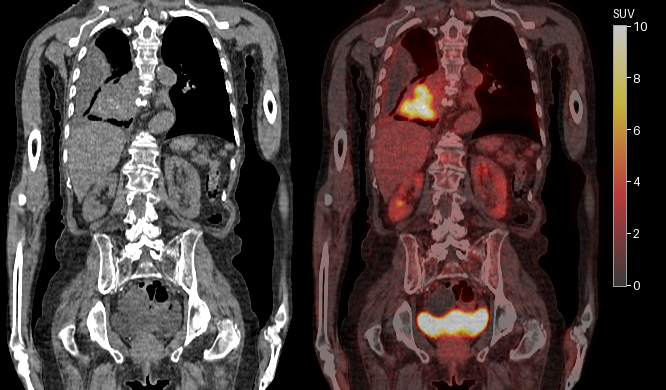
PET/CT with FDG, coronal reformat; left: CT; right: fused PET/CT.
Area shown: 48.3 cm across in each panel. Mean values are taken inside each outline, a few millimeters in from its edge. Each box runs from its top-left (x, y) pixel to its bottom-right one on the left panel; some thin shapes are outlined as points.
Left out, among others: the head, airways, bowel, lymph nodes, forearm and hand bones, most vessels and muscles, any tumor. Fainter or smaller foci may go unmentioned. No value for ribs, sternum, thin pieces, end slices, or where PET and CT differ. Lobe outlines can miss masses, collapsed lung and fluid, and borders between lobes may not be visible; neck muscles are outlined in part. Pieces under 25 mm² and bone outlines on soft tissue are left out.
The plane lies in the back part of the trunk.
| Structure | Location | Uptake |
|---|---|---|
| urinary bladder | (112, 309) to (148, 335) and (151, 326) to (153, 329) | peak above SUV 10, the top of the scale |
| left kidney | (165, 156) to (199, 218) | SUVmean 2.3 |
| right kidney | (82, 172) to (117, 220) | SUVmean 2.9 |
| liver | (68, 122) to (125, 201) | SUVmean 2.0 |
| left lower lobe | (162, 24) to (234, 140) | SUVmean 0.5 |
| right lower lobe | outline (107, 58) (111, 64) (113, 62) (114, 64) (125, 64) (129, 60) (131, 66) (127, 72) (123, 72) (120, 76) (114, 77) (118, 79) (117, 81) (113, 81) (115, 80) (114, 78) (105, 81) (111, 76) (113, 70) and (104, 118) to (131, 126) and (83, 88) to (99, 115) and (87, 114) to (100, 119) | - |
| left upper lobe | (171, 17) to (221, 72) | SUVmean 0.5 |
| right upper lobe | (95, 28) to (130, 63) | SUVmean 0.8 |
| pancreas | (194, 157) to (208, 162) | - |
| spleen | (220, 150) to (226, 155) and (170, 141) to (175, 147) | - |
| stomach | (173, 137) to (195, 149) and (198, 144) to (205, 151) | SUVmean 1.9 |
| aorta | (148, 112) to (174, 132) and (156, 66) to (176, 87) | SUVmean 1.8 |
| portal and splenic vein | (196, 154) to (203, 156) | - |
| left deep back muscles | (149, 2) to (164, 20) and (165, 214) to (173, 220) | SUVmean 1.2 |
| right deep back muscles | (125, 6) to (141, 23) | SUVmean 1.0 |
| left gluteus maximus | outline (217, 274) (220, 274) (226, 281) (237, 304) (238, 314) (233, 312) (219, 288) and (217, 371) to (225, 389) | SUVmean 0.7 |
| right gluteus maximus | outline (79, 272) (82, 272) (83, 276) (59, 325) (55, 325) (60, 294) (69, 281) and (64, 360) to (78, 389) | SUVmean 0.7 |
| left gluteus medius | outline (198, 242) (208, 246) (213, 259) (213, 265) (209, 270) (211, 280) (222, 292) (231, 309) (231, 316) (225, 316) (217, 302) (207, 297) (201, 286) (200, 279) (196, 275) (196, 244) | SUVmean 0.8 |
| right gluteus medius | (82, 242) to (98, 295) | SUVmean 0.8 |
| left gluteus minimus | (204, 298) to (220, 314) | - |
| left psoas | (157, 174) to (164, 194) | - |
| right psoas | (112, 178) to (123, 213) | SUVmean 0.7 |
| left hip bone | (178, 229) to (209, 344) | SUVmean 1.0 |
| left inferior pubic (ischiopubic) ramus and ischium | (170, 347) to (181, 361) | SUVmean 1.0 |
| right ilium | (93, 232) to (114, 293) | SUVmean 1.4 |
| right hip bone | outline (97, 302) (100, 302) (103, 306) (103, 312) (105, 313) (108, 346) (120, 352) (122, 356) (120, 363) (117, 363) (106, 348) (102, 348) (96, 340) (90, 338) (87, 325) (88, 313) | SUVmean 0.5 |
| sacrum | (149, 246) to (178, 282) and (115, 247) to (140, 286) and (131, 262) to (160, 278) | SUVmean 1.3 |
| left femur | (204, 321) to (239, 359) | SUVmean 0.5 |
| right femur | (59, 324) to (76, 353) | SUVmean 0.4 |
| left humerus | (264, 90) to (275, 123) | SUVmean 0.5 |
| right humerus | (27, 127) to (40, 171) and (18, 195) to (25, 205) | SUVmean 0.5 |
| left scapula | outline (185, 0) (187, 0) (191, 6) (198, 7) (199, 9) (201, 7) (202, 9) (210, 11) (215, 21) (226, 21) (226, 29) (218, 29) (217, 24) (208, 12) (204, 12) (203, 10) (201, 12) (200, 10) (196, 10) (195, 8) (186, 5) | - |
| right scapula | outline (101, 6) (105, 6) (106, 10) (103, 11) (100, 18) (97, 18) (96, 20) (91, 21) (90, 23) (86, 23) (80, 32) (79, 38) (75, 46) (70, 46) (69, 41) (71, 37) (76, 37) (79, 35) (82, 24) (84, 22) (95, 19) (96, 17) (98, 17) (101, 14) (101, 9) (98, 8) | - |
| vertebrae (parts of 13 levels) | (144, 9) to (147, 16) and (160, 11) to (166, 18) and (138, 17) to (157, 27) and (134, 26) to (156, 44) and (135, 47) to (156, 63) and (136, 62) to (155, 76) and (140, 77) to (152, 89) and (140, 92) to (147, 95) and (132, 135) to (155, 145) and (127, 148) to (157, 170) and (124, 169) to (156, 190) and (126, 191) to (136, 203) and outline (147, 193) (150, 193) (151, 195) (155, 195) (156, 197) (158, 197) (159, 200) (156, 201) (155, 203) (151, 203) (148, 206) (146, 212) (147, 218) (145, 218) (145, 214) (147, 209) (146, 205) and (149, 206) to (156, 220) and (123, 210) to (133, 222) and (129, 217) to (155, 239) and (156, 227) to (160, 235) and (125, 231) to (128, 237) and outline (142, 234) (144, 234) (151, 242) (160, 240) (156, 247) (157, 250) (145, 243) (137, 248) (129, 248) (127, 246) (128, 244) (136, 244) | SUVmean 1.7 |
| right ribs | outline (107, 19) (112, 19) (113, 23) (107, 23) (106, 25) (100, 27) (90, 35) (95, 26) (97, 26) (102, 21) (106, 21) and (123, 28) to (130, 35) and (132, 41) to (135, 48) and (78, 47) to (85, 59) and (73, 69) to (78, 81) and (70, 86) to (75, 98) and (68, 103) to (72, 117) and (64, 126) to (68, 138) and (63, 150) to (66, 160) and (67, 178) to (70, 186) | - |
| left ribs | outline (170, 11) (193, 11) (202, 17) (208, 25) (203, 21) (196, 20) (192, 16) (173, 16) and (158, 24) to (164, 33) and (212, 39) to (219, 48) and (220, 58) to (226, 70) and (226, 81) to (230, 93) and (229, 105) to (234, 117) and (233, 129) to (238, 145) and (231, 159) to (234, 168) and (222, 191) to (225, 200) | - |
On PET there is increased uptake at (110, 309) to (182, 336), in or next to the urinary bladder (peak above SUV 10, the top of the scale). Increased uptake in or close to the right kidney lies at (90, 201) to (96, 207); peak SUV 6.0 in this picture.
An area of increased uptake lies in the chest, right of the midline, next to the right lower lobe, covering (92, 81) to (137, 121); peak above SUV 10, the top of the scale.
There is increased uptake at (171, 307) to (182, 316) (peak above SUV 10, the top of the scale).